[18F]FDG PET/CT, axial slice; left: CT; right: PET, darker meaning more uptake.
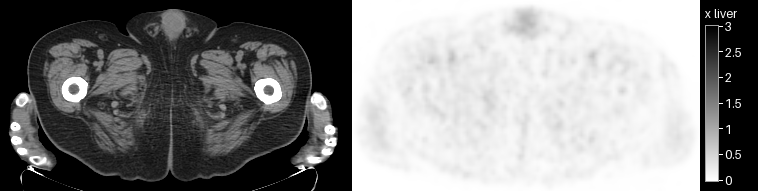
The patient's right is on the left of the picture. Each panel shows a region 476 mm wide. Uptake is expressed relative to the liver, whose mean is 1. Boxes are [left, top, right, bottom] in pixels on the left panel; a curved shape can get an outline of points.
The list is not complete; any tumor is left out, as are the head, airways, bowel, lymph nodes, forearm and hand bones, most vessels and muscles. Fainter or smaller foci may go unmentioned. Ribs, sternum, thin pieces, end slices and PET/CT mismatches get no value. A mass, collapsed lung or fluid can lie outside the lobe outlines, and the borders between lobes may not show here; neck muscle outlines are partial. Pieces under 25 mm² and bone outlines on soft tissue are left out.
Upper thighs.
| Structure | Location | Uptake |
|---|---|---|
| left gluteus maximus | [209, 113, 253, 152] | about 0.2 x liver |
| right gluteus maximus | [86, 112, 131, 149] | about 0.2 x liver |
| left femur | [254, 78, 281, 104] | about 0.2 x liver |
| right femur | [62, 77, 87, 102] | about 0.2 x liver |